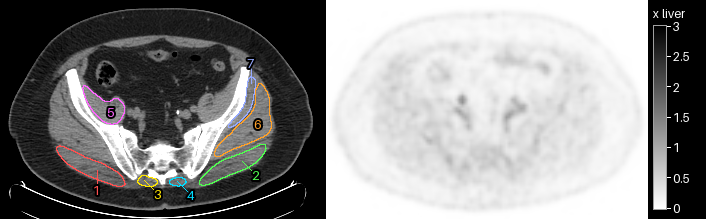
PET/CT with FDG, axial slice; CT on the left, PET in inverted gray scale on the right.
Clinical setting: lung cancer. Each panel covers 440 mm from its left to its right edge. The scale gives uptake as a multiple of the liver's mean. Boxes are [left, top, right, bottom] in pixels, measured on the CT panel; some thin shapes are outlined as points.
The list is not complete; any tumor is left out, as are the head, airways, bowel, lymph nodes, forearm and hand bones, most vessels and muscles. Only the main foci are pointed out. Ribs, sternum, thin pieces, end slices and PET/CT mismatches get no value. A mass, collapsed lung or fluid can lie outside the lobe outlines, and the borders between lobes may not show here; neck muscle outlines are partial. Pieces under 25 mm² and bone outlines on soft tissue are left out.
The slice passes through the pelvis.
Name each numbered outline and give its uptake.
1: right gluteus maximus, mean uptake 0.3 times the liver's
2: left gluteus maximus, mean uptake 0.3 times the liver's
3: right deep back muscles, mean uptake 0.4 times the liver's
4: left deep back muscles
5: right iliopsoas, mean uptake 0.4 times the liver's
6: left gluteus medius, mean uptake 0.3 times the liver's
7: left gluteus minimus
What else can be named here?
Left iliac artery: [190, 105, 195, 111]
Right iliac artery: [127, 109, 132, 114]
Left iliac vein: [180, 110, 190, 118]
Right iliac vein: [132, 110, 139, 117]
Right gluteus medius: [48, 95, 109, 158]; mean uptake 0.4 times the liver's
Right gluteus minimus: outline 63,85 66,87 75,108 91,125 94,132 80,123 68,110 62,94
Left iliopsoas: [196, 71, 240, 121]; mean uptake 0.4 times the liver's
Left ilium: outline 242,67 249,69 243,104 220,132 204,167 191,178 188,172 194,164 202,132 201,127 218,119 228,109 238,89; mean uptake 0.5 times the liver's
Right ilium: outline 72,69 75,70 83,98 90,111 105,124 118,127 122,148 130,162 134,178 129,177 120,169 102,135 75,107 66,76 66,73; mean uptake 0.5 times the liver's
Sacrum: [120, 128, 200, 183]; mean uptake 0.5 times the liver's